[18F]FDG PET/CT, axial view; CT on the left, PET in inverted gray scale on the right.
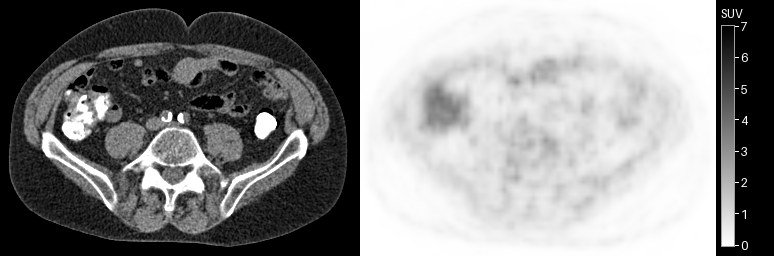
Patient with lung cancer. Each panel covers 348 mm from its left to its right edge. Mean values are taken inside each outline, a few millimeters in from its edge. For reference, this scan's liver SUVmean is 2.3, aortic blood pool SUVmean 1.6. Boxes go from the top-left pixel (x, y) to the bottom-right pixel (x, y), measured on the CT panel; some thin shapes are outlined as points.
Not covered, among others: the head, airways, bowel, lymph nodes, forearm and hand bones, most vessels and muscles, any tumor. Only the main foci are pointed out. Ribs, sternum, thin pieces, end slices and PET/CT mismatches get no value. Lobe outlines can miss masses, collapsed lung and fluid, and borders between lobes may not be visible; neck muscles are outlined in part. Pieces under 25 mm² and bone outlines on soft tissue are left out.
Lower abdomen, at the iliac crests.
[{"structure": "left common iliac artery", "location": "(178, 112) to (189, 122)"}, {"structure": "right common iliac artery", "location": "(159, 111) to (172, 121)"}, {"structure": "left common iliac vein", "location": "(164, 122) to (177, 125)"}, {"structure": "right common iliac vein", "location": "(145, 117) to (160, 130)"}, {"structure": "left deep back muscles", "location": "(178, 196) to (217, 232)", "uptake": "SUVmean about 0.7"}, {"structure": "right deep back muscles", "location": "(121, 183) to (163, 228)", "uptake": "SUVmean about 0.9"}, {"structure": "left gluteus medius", "location": "outline (291, 160) (297, 162) (294, 175) (257, 201) (241, 205) (242, 197) (254, 183)", "uptake": "SUVmean about 0.6"}, {"structure": "right gluteus medius", "location": "outline (53, 162) (67, 166) (86, 179) (95, 189) (95, 198) (85, 195) (80, 188) (62, 176) (54, 168)", "uptake": "SUVmean about 0.6"}, {"structure": "left psoas", "location": "(205, 123) to (240, 159)", "uptake": "SUVmean about 1.0"}, {"structure": "right psoas", "location": "(105, 123) to (144, 156)", "uptake": "SUVmean about 1.0"}, {"structure": "left ilium", "location": "outline (295, 129) (301, 129) (306, 137) (304, 155) (301, 158) (295, 156) (248, 185) (230, 215) (224, 218) (221, 203) (234, 177) (272, 162)", "uptake": "SUVmean about 1.1"}, {"structure": "right ilium", "location": "outline (44, 131) (49, 131) (74, 157) (106, 174) (117, 194) (112, 210) (83, 175) (45, 155) (41, 147)", "uptake": "SUVmean about 1.0"}, {"structure": "sacrum", "location": "(221, 179) to (226, 187)"}, {"structure": "vertebra", "location": "(125, 128) to (218, 173) and outline (148, 172) (157, 172) (171, 186) (192, 176) (200, 192) (187, 190) (178, 193) (173, 199) (172, 210) (167, 210) (164, 191) (152, 185) (144, 187)", "uptake": "SUVmean about 1.6"}]